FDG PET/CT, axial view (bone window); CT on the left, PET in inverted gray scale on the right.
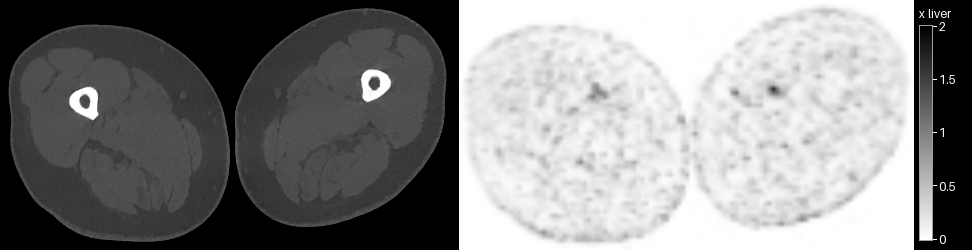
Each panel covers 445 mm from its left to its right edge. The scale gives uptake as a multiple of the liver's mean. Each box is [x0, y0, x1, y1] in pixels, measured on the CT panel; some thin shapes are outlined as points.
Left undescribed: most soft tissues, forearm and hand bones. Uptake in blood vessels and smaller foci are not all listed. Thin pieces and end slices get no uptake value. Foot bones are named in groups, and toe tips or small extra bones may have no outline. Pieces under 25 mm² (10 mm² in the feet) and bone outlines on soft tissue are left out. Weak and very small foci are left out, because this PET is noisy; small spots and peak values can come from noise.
The slice passes through the thighs.
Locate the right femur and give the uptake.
At [69, 84, 99, 119]; mean uptake 0.2 times the liver's.
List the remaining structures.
Left femur: [361, 68, 392, 102]; mean uptake 0.1 times the liver's
There is a focus of increased uptake in the left thigh (peak uptake 1.6 times the liver's mean), at [309, 85, 321, 94]. Blood vessels and other physiologic uptake can look like this, as can disease.